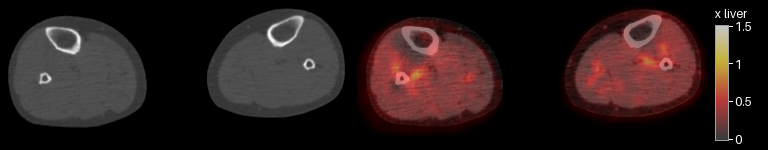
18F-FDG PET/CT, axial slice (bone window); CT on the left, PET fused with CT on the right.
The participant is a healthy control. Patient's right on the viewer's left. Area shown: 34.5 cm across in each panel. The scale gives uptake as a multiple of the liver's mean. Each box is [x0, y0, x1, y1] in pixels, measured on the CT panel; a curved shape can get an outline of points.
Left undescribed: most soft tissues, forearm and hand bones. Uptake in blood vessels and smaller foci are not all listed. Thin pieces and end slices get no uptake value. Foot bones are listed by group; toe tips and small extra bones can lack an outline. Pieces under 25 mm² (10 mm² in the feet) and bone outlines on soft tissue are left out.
The slice passes through the lower legs.
Left fibula: [303, 58, 314, 70]. The right fibula is at [39, 72, 51, 84]. Left tibia, [267, 15, 304, 47], mean uptake 0.1 times the liver's. The right tibia is at [45, 26, 81, 55], mean uptake 0.2 times the liver's.